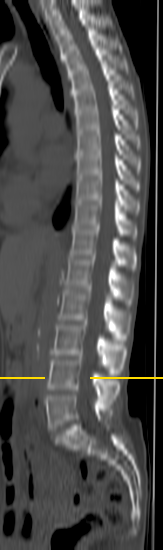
Sagittal CT along the spine; the yellow line, broken over the vertebra, marks the level of the next picture.
Level: L4.
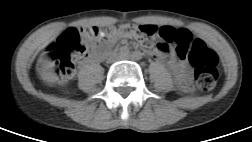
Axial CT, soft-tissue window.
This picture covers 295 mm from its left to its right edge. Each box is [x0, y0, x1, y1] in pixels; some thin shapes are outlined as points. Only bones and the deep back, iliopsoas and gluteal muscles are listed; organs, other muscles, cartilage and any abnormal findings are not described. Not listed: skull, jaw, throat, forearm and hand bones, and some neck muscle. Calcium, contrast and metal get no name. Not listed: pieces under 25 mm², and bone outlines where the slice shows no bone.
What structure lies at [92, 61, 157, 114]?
L4 vertebra.
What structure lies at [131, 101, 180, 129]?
Left deep back muscles.
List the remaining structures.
Right deep back muscles: [68, 102, 119, 128]
Right psoas: [78, 59, 103, 91]
Left psoas: [148, 62, 171, 92]